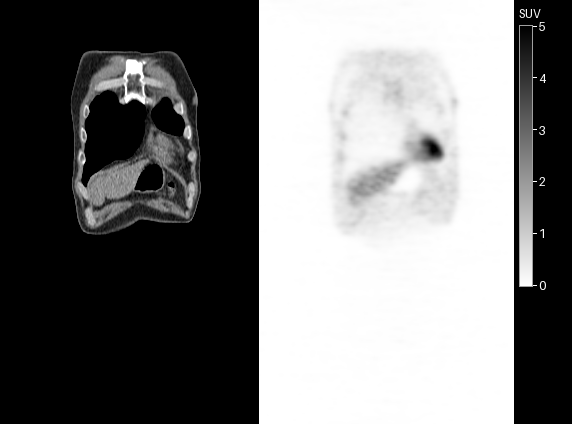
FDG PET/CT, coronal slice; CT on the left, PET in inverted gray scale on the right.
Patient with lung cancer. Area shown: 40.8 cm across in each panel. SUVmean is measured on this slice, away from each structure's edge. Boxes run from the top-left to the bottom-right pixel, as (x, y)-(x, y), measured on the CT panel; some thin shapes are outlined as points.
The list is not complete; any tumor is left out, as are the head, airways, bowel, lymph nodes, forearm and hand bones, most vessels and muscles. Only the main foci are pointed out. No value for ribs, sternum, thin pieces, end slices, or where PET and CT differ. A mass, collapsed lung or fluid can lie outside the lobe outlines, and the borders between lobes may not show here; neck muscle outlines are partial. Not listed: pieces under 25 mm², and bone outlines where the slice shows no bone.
The plane lies in the front part of the trunk.
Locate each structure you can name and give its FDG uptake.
Outlined structures:
- Liver: (88, 159)-(148, 205); mean SUV 1.8
- Lower lobe of the right lung: (81, 169)-(93, 185)
- Middle lobe of the right lung: (84, 111)-(144, 170); mean SUV 0.2
- Upper lobe of the left lung: (152, 98)-(183, 134); mean SUV 0.3
- Upper lobe of the right lung: (89, 92)-(144, 115)
- Stomach with its contents: (132, 165)-(164, 192); mean SUV 0.2
- Right ventricle: (146, 129)-(172, 158); mean SUV 2.6
- Sternum: (123, 60)-(144, 102)
- Right ribs: (84, 107)-(87, 113) and (81, 129)-(85, 138)
- Left ribs: (181, 103)-(182, 112) and (185, 126)-(189, 132)